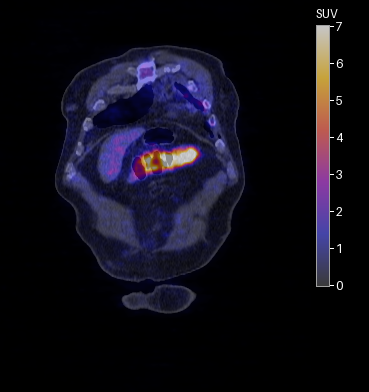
[18F]FDG PET/CT, coronal reformat; PET fused with CT.
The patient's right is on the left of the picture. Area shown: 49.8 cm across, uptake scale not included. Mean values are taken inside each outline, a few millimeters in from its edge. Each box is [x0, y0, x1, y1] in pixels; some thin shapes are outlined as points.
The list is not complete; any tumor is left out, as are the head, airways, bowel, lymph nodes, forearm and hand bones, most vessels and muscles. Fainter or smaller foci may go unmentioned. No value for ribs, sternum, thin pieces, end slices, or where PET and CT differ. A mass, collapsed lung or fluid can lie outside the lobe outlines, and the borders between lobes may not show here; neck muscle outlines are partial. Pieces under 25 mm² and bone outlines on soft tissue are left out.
The plane lies in the front part of the trunk.
Anatomy and uptake:
- Liver: [96, 128, 144, 183]; SUVmean about 1.7
- Right middle lobe: [94, 96, 151, 127]; SUVmean about 0.5
- Left upper lobe: [178, 84, 190, 98]
- Right upper lobe: [137, 86, 151, 95]
- Stomach: [141, 128, 175, 145]; SUVmean about 0.6; within 1 cm of its outline or inside it: peak SUV 4.2 in this picture
- Sternum: [135, 60, 156, 89]
- Right ribs: [93, 101, 98, 108] and [82, 118, 89, 130]
- Left ribs: [174, 66, 179, 70] and [188, 81, 196, 89] and [202, 99, 209, 108] and [209, 114, 214, 125] and [216, 139, 223, 145]
There is increased uptake at [138, 148, 198, 172] (peak over SUV 7, where the scale ends).